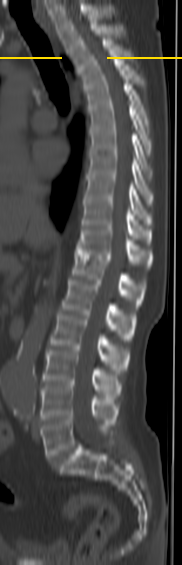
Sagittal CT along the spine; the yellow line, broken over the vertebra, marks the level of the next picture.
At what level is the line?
The line crosses the T3 vertebral body.
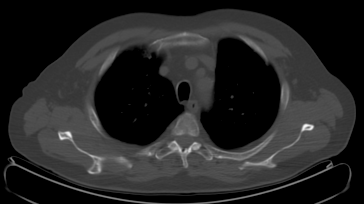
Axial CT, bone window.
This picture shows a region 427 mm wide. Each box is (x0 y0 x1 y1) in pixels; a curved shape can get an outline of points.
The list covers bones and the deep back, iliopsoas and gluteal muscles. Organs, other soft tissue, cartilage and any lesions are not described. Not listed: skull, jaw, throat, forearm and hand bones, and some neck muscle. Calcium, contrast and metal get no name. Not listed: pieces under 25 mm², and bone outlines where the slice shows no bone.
T3 vertebra at (173 113 198 135) and (179 150 189 167). The part of T4 is at (156 141 180 158) and (186 142 211 160). Left 2nd rib at (241 36 265 58). Left 3rd rib at (281 82 288 109). The left 4th rib is at outline 273,133 261,149 240,160 216,157 206,147 207,145 220,151 243,153 253,149. Right 2nd rib at (98 49 117 75). Right 3rd rib: (89 106 101 133). Right 4th rib at (140 144 158 155). The sternum is at (159 31 207 47). Left scapula at outline 306,123 311,124 313,128 303,131 292,145 279,151 273,157 274,166 247,165 240,167 247,160 261,161 291,144 299,135 302,125. The right scapula is at outline 66,130 71,132 74,142 83,150 99,156 121,155 130,160 130,166 107,158 102,162 99,172 89,172 91,158 77,149 71,141 59,138 58,132. Left deep back muscles at (189 154 212 170). Right deep back muscles at (155 154 179 171).